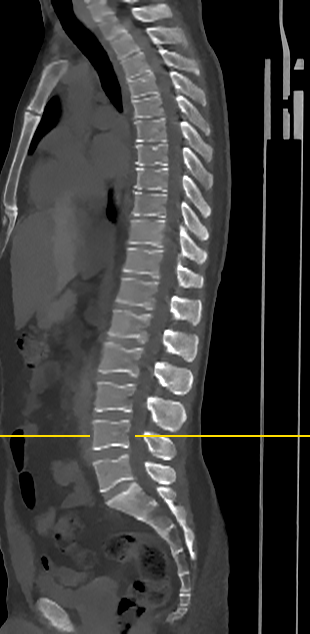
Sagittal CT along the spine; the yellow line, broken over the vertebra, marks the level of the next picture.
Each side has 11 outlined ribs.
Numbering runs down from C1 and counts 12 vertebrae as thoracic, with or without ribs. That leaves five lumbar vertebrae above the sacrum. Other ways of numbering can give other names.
The line runs through the body of L4.
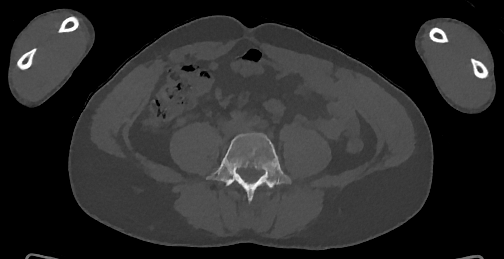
Transverse CT slice, bone window.
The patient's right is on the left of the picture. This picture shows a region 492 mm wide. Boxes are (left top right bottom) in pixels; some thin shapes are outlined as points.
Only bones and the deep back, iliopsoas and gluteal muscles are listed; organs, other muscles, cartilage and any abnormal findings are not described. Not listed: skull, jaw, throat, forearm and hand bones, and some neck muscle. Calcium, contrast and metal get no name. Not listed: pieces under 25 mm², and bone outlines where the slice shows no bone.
Labeled structures:
- L4 vertebra: (206 133 291 205)
- Left deep back muscles: (257 188 320 234)
- Right deep back muscles: (178 185 243 232)
- Left psoas: (280 125 327 175)
- Right psoas: (172 124 222 172)